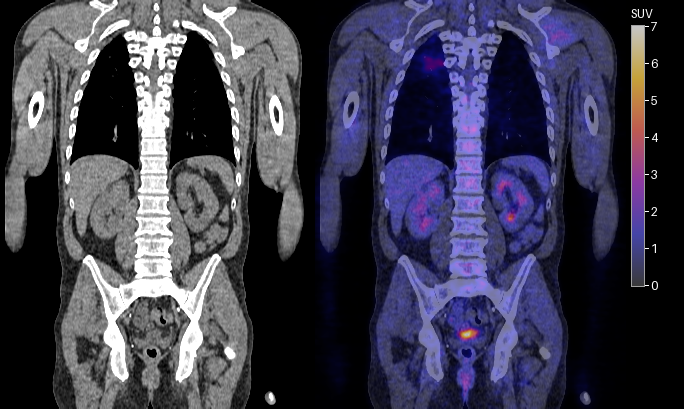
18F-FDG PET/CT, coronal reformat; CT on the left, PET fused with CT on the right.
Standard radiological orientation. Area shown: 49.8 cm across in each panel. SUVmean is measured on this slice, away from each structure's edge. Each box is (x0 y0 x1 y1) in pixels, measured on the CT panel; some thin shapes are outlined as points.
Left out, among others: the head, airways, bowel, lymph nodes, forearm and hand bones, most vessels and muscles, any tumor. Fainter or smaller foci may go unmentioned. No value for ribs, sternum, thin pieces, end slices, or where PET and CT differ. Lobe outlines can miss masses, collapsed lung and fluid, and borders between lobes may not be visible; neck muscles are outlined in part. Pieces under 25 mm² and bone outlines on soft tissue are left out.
The plane lies in the back part of the trunk.
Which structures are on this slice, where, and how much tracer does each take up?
[{"structure": "left kidney", "location": "(177 173 218 230)", "uptake": "SUVmean 1.6"}, {"structure": "right kidney", "location": "(89 180 128 237)", "uptake": "SUVmean 1.8"}, {"structure": "liver", "location": "(70 154 127 235)", "uptake": "SUVmean 1.3"}, {"structure": "left lower lobe", "location": "(170 53 234 166)", "uptake": "SUVmean 0.4"}, {"structure": "right lower lobe", "location": "(70 86 137 168)", "uptake": "SUVmean 0.4"}, {"structure": "left upper lobe", "location": "(182 34 210 59)"}, {"structure": "right upper lobe", "location": "(84 38 132 91)", "uptake": "SUVmean 0.5"}, {"structure": "spleen", "location": "(187 156 233 192)", "uptake": "SUVmean 1.3"}, {"structure": "left deep back muscles", "location": "(159 0 179 35)", "uptake": "SUVmean 0.8"}, {"structure": "right deep back muscles", "location": "(133 0 153 35)", "uptake": "SUVmean 0.9"}, {"structure": "left gluteus maximus", "location": "(206 366 238 408) and (237 326 244 346)", "uptake": "SUVmean 0.5"}, {"structure": "right gluteus maximus", "location": "(64 313 99 408)", "uptake": "SUVmean 0.5"}, {"structure": "left gluteus medius", "location": "(210 263 242 342)", "uptake": "SUVmean 0.9"}, {"structure": "right gluteus medius", "location": "(68 265 96 333)", "uptake": "SUVmean 0.8"}, {"structure": "left gluteus minimus", "location": "(207 328 210 333)"}, {"structure": "left psoas", "location": "(168 197 188 262)", "uptake": "SUVmean 0.6"}, {"structure": "left iliacus", "location": "(186 261 205 284)", "uptake": "SUVmean 0.7"}, {"structure": "right psoas", "location": "(115 197 136 265)", "uptake": "SUVmean 0.7"}, {"structure": "right iliopsoas", "location": "(98 261 118 282)", "uptake": "SUVmean 0.8"}, {"structure": "left hip bone", "location": "outline 213,253 217,253 219,260 214,266 210,280 203,293 200,312 196,321 201,340 191,360 189,374 182,380 176,380 178,364 180,363 180,343 191,322 190,317 182,309 182,306 190,291 196,286", "uptake": "SUVmean 1.0"}, {"structure": "right hip bone", "location": "outline 86,255 91,255 103,279 110,283 112,287 118,289 118,294 124,306 124,309 114,319 114,324 118,328 124,345 124,365 127,376 123,380 112,370 112,347 104,340 109,321 100,289 89,266 82,262", "uptake": "SUVmean 0.9"}, {"structure": "sacrum", "location": "(119 278 187 307)", "uptake": "SUVmean 1.2"}, {"structure": "left femur", "location": "(225 347 234 359)"}, {"structure": "left humerus", "location": "(269 96 282 136)", "uptake": "SUVmean 0.5"}, {"structure": "right humerus", "location": "(28 90 43 128)", "uptake": "SUVmean 0.6"}, {"structure": "left scapula", "location": "outline 203,6 214,13 220,13 227,8 234,8 234,12 225,19 223,25 228,30 232,42 242,47 243,52 241,55 234,59 229,34 218,22 205,14", "uptake": "SUVmean 0.9"}, {"structure": "right scapula", "location": "outline 93,0 97,0 100,4 105,4 106,6 114,0 116,3 114,7 104,12 101,18 100,16 97,19 84,52 79,52 75,48 76,41 87,37 87,34 92,31 95,19 100,14 99,8 90,5", "uptake": "SUVmean 1.0"}, {"structure": "vertebrae (parts of 17 levels)", "location": "(154 4 158 10) and (153 15 158 23) and (173 21 177 27) and (153 26 158 35) and (137 32 146 40) and (166 34 175 42) and (148 38 165 48) and (137 47 153 59) and (157 49 171 59) and (143 58 151 68) and (158 58 165 68) and (144 77 148 85) and (158 77 162 85) and (143 92 151 104) and (155 92 163 106) and (141 107 165 121) and (141 122 165 136) and (141 139 165 153) and (140 156 165 172) and (138 176 167 192) and (137 195 168 213) and (135 218 171 234) and (135 238 171 256) and (134 259 171 277)", "uptake": "SUVmean 1.6"}, {"structure": "right ribs", "location": "outline 119,21 127,21 127,23 122,27 117,27 111,33 108,33 105,37 100,38 111,24 118,23 and (124 32 135 40) and (128 43 137 52) and (88 49 99 63) and (129 56 140 67) and (81 71 89 83) and (134 71 143 82) and (136 86 142 97) and (74 90 81 102) and (137 101 142 112) and (70 107 77 119) and (137 116 141 127) and (70 124 74 138) and (67 144 70 157) and (65 171 69 183) and (70 197 72 207)"}, {"structure": "left ribs", "location": "outline 185,21 195,24 200,30 207,30 214,39 215,44 204,37 196,29 184,27 182,23 and (176 34 186 42) and (172 47 180 55) and (214 53 224 67) and (166 60 175 68) and (221 71 228 83) and (164 71 171 82) and (164 88 169 97) and (227 90 233 102) and (164 101 169 110) and (231 107 238 123) and (165 116 168 125) and (232 126 237 140) and (234 146 238 158) and (236 173 240 185) and (231 199 234 207)"}]
Increased uptake in or close to the left kidney lies at (194 216 196 219); peak SUV 4.5 in this picture.
Focal uptake in the right lung field, in or next to the right upper lobe, at (121 60 126 65): peak SUV 2.8 in this picture. A focus of increased uptake lies in the right lung field, at (112 58 114 61); peak SUV 2.7 in this picture. There is a focus of increased uptake in the right lung field (peak SUV 2.6 in this picture), at (113 66 118 67).
There is increased uptake at (145 330 160 337) (peak above SUV 7, the top of the scale).